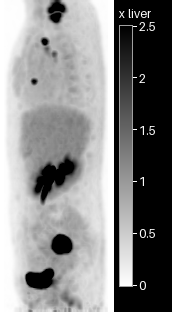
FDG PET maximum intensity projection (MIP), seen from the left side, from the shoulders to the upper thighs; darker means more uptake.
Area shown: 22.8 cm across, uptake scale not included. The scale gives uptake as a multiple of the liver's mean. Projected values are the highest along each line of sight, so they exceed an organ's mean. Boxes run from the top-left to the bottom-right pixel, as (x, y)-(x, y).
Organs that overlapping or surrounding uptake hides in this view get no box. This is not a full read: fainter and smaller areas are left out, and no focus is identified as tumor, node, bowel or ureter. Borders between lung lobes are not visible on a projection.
From top to bottom:
Liver: (19, 102)-(90, 177); projected value about 1.1 x the liver's mean
Urinary bladder: (25, 266)-(56, 290); peak above 2.5 times the liver's mean, the top of the scale
Kidney region: (29, 149)-(80, 200); peak above 2.5 times the liver's mean, the top of the scale
A focus of increased uptake lies at the level of the chest, at (45, 0)-(66, 22); peak above 2.5 times the liver's mean, the top of the scale. Focal uptake at the level of the chest, at (41, 37)-(48, 44): peak above 2.5 times the liver's mean, the top of the scale. A focus of increased uptake lies at the level of the chest, at (31, 80)-(36, 84); peak above 2.5 times the liver's mean, the top of the scale. A focus of increased uptake lies at the level of the chest, at (52, 52)-(56, 57); peak uptake 1.8 times the liver's mean.
There is also increased uptake at (51, 234)-(73, 255) on this projection (peak above 2.5 times the liver's mean, the top of the scale).